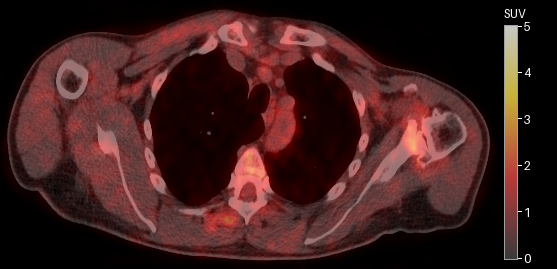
[18F]FDG PET/CT, transverse slice; fused image.
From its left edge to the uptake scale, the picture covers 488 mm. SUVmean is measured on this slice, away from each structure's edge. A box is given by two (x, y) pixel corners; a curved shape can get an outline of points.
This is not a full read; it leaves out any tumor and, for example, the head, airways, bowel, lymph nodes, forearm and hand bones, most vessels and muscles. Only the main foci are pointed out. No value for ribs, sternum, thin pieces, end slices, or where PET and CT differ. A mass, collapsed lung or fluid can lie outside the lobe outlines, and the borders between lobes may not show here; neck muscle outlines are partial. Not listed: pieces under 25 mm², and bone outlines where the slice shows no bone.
Chest.
| Structure | Location | Uptake |
|---|---|---|
| left upper lobe | (266, 61)-(359, 203) | SUVmean 0.4 |
| right upper lobe | (151, 52)-(263, 203) | SUVmean 0.3 |
| aorta | (266, 115)-(293, 149) | SUVmean 1.3 |
| left deep back muscles | (252, 206)-(285, 231) | SUVmean 0.9 |
| right deep back muscles | (208, 207)-(242, 234) | SUVmean 1.7 |
| left clavicle | (281, 26)-(324, 46) | SUVmean 1.1 |
| right clavicle | (218, 22)-(246, 45) | SUVmean 1.3 |
| left humerus | (418, 110)-(465, 163) | SUVmean 0.7 |
| right humerus | (56, 60)-(87, 99) | SUVmean 0.5 |
| left scapula | outline (411, 120) (418, 126) (421, 160) (416, 154) (409, 155) (386, 182) (370, 188) (330, 233) (306, 244) (306, 240) (328, 232) (355, 203) (384, 159) (399, 145) and (407, 85)-(414, 88) | SUVmean 1.4 |
| right scapula | outline (99, 128) (113, 134) (129, 194) (154, 230) (135, 211) (114, 159) (101, 149) | SUVmean 1.1 |
| sternum | (247, 24)-(255, 31) | - |
| vertebrae (parts of two levels) | (235, 147)-(265, 176) and outline (237, 175) (259, 178) (260, 188) (270, 197) (254, 210) (247, 222) (229, 203) (234, 196) | SUVmean 1.7 |
| right ribs | (191, 36)-(216, 57) and (152, 72)-(166, 97) and (144, 121)-(151, 139) and (146, 149)-(154, 166) and (151, 173)-(165, 192) and (183, 209)-(205, 215) | - |
| left ribs | (314, 55)-(333, 71) and (352, 92)-(364, 116) and (360, 135)-(367, 151) and (349, 160)-(359, 176) and (263, 177)-(270, 192) and (328, 183)-(344, 200) | - |